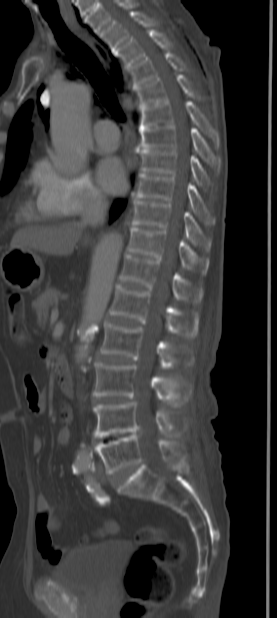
CT, side view through the middle of the spine, bone window.
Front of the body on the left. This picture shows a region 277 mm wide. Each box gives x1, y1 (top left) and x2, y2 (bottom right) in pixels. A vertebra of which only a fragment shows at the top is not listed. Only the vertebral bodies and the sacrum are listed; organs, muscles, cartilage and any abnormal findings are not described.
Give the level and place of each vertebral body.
Vertebral levels from the top down:
C7: x1=78 y1=0 x2=94 y2=11 (cut by the top edge)
T1: x1=86 y1=8 x2=108 y2=27
T2: x1=101 y1=24 x2=126 y2=46
T3: x1=117 y1=41 x2=141 y2=63
T4: x1=131 y1=60 x2=154 y2=82
T5: x1=137 y1=81 x2=166 y2=105
T6: x1=141 y1=103 x2=172 y2=127
T7: x1=141 y1=126 x2=175 y2=147
T8: x1=141 y1=151 x2=177 y2=173
T9: x1=138 y1=177 x2=174 y2=199
T10: x1=134 y1=204 x2=171 y2=227
T11: x1=130 y1=230 x2=165 y2=257
T12: x1=120 y1=257 x2=158 y2=286
L1: x1=111 y1=289 x2=149 y2=321
L2: x1=102 y1=324 x2=141 y2=356
L3: x1=95 y1=364 x2=135 y2=395
L4: x1=97 y1=402 x2=137 y2=434
L5: x1=98 y1=435 x2=140 y2=471
Sacrum and coccyx: x1=117 y1=462 x2=218 y2=605